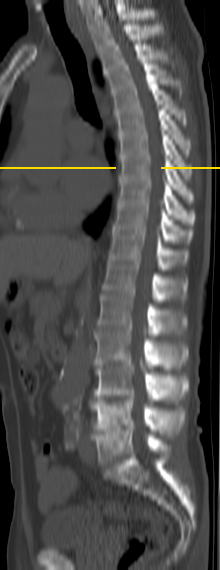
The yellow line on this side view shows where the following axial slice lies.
The slice is at T8.
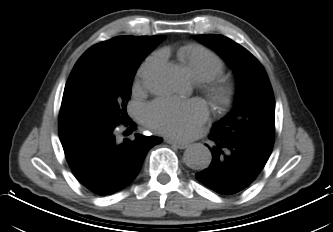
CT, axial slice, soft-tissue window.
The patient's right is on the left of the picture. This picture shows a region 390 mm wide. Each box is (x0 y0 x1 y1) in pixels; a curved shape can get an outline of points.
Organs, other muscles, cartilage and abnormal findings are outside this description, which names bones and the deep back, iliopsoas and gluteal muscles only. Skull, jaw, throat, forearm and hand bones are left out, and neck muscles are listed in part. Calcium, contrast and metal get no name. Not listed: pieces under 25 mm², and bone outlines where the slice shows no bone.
Labeled structures:
- Part of T7: (160 193 166 206)
- T8 vertebra: (135 148 191 198)
- Left 4th rib: (237 36 259 58)
- Left 5th rib: (275 102 282 132)
- Left 6th rib: (264 152 278 176)
- Left 7th rib: (239 184 261 203)
- Left 8th rib: outline 190,180 214,194 220,201 214,201 200,194 189,185
- Right 5th rib: (54 83 63 114)
- Right 6th rib: (52 136 64 162)
- Right 7th rib: (63 173 79 193)
- Right 8th rib: (96 192 128 205) and (131 186 136 191)
- Sternum: (154 21 192 32)
- Left scapula: (277 156 300 176)
- Right scapula: (32 158 54 177)
- Left deep back muscles: (168 193 207 213)
- Right deep back muscles: (125 193 158 212)